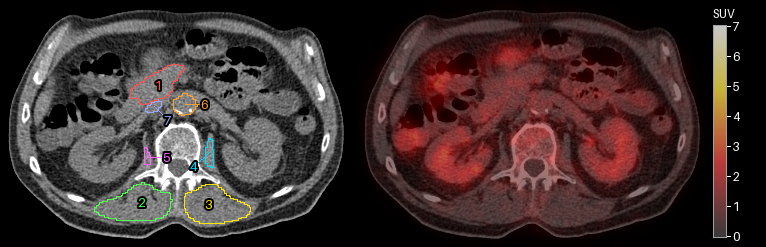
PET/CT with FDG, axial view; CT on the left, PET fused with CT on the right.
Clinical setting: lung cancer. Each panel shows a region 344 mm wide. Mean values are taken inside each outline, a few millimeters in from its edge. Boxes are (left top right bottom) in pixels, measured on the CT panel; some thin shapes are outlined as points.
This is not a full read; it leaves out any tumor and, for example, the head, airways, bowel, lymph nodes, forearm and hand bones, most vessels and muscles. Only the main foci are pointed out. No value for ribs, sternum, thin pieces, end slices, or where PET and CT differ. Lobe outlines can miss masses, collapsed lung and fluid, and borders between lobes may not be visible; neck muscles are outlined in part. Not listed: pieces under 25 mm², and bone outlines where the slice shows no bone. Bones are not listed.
Abdominal level.
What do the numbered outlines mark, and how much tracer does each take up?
1: pancreas, SUVmean about 1.3
2: right deep back muscles, SUVmean about 0.6
3: left deep back muscles, SUVmean about 0.6
4: left psoas
5: right psoas
6: aorta, SUVmean about 1.3
7: inferior vena cava
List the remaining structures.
Left kidney: (222 118 281 181); SUVmean about 2.0
Right kidney: (68 125 135 181); SUVmean about 2.1
Liver: (34 78 53 123)
Stomach: (144 50 166 66)